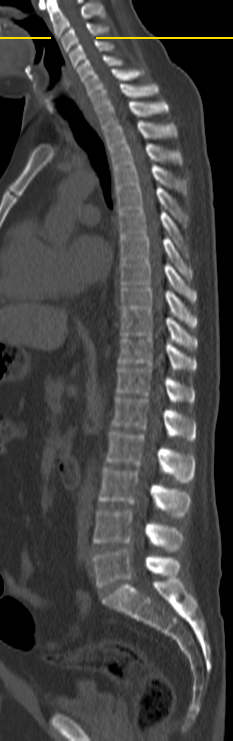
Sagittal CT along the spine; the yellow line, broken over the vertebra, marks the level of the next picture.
Level: C3.
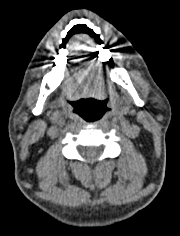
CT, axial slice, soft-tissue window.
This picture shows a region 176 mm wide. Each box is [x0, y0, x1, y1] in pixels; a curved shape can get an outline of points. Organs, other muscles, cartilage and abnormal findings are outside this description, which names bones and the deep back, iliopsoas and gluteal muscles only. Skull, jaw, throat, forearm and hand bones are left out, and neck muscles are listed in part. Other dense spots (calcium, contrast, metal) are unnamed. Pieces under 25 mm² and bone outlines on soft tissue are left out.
C3 vertebra: [62, 129, 120, 160].